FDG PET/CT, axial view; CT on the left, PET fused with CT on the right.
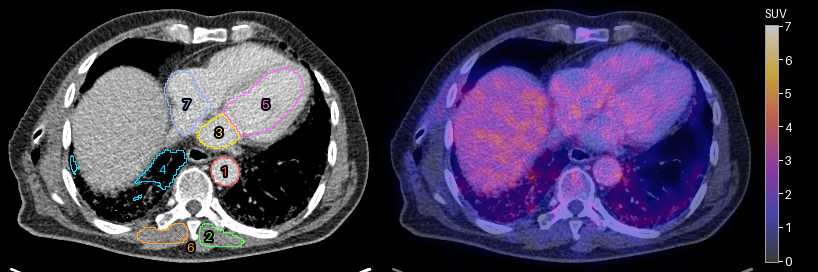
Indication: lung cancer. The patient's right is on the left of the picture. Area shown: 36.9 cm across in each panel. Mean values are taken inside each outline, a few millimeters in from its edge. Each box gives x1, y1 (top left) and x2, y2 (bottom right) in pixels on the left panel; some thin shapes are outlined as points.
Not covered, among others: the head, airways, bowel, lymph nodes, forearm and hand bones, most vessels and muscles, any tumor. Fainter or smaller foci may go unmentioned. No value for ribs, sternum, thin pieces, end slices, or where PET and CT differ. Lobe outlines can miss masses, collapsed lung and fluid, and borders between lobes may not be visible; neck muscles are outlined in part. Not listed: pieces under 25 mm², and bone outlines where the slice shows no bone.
Lower chest and upper abdomen.
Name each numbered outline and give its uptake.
1: aorta, SUVmean about 2.5
2: left deep back muscles, SUVmean about 1.0
3: left atrium, SUVmean about 2.2
4: right lower lobe, SUVmean about 2.1
5: left ventricle, SUVmean about 2.4
6: right deep back muscles, SUVmean about 1.1
7: right atrium, SUVmean about 2.6
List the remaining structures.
Liver: x1=73 y1=67 x2=167 y2=188; SUVmean about 2.9
Left lower lobe: x1=259 y1=129 x2=325 y2=213 and outline 252,177 255,177 254,183 258,189 257,199 260,200 259,196 263,199 261,192 273,199 273,215 266,213 267,208 258,204 251,193 244,205 238,200 233,203 224,198 232,189 235,194 236,190 249,193 247,181 and x1=247 y1=204 x2=260 y2=215; SUVmean about 0.8
Right middle lobe: outline 127,40 161,41 179,48 161,58 155,74 138,66 117,65 102,72 89,88 80,91 94,61 111,47; SUVmean about 0.4
Left upper lobe: x1=305 y1=120 x2=329 y2=146 and x1=311 y1=92 x2=329 y2=119 and x1=315 y1=83 x2=318 y2=91
Myocardium: outline 281,60 293,61 306,70 310,78 309,99 284,134 270,142 248,145 242,138 272,129 293,109 304,89 301,75 286,66 273,69 243,94 230,100 223,109 216,105 216,100 248,70; SUVmean about 2.0
Right ventricle: x1=190 y1=43 x2=284 y2=102; SUVmean about 2.2
Inferior vena cava: x1=185 y1=126 x2=196 y2=135
Right scapula: x1=53 y1=194 x2=61 y2=202
Sternum: x1=191 y1=28 x2=228 y2=42
Vertebrae (parts of two levels): x1=157 y1=169 x2=223 y2=228 and x1=188 y1=221 x2=199 y2=232; SUVmean about 2.1
Right ribs: x1=79 y1=55 x2=95 y2=72 and x1=65 y1=86 x2=73 y2=106 and x1=63 y1=123 x2=70 y2=148 and x1=63 y1=170 x2=79 y2=205 and x1=168 y1=197 x2=174 y2=205 and x1=96 y1=221 x2=130 y2=232
Left ribs: x1=314 y1=72 x2=329 y2=92 and x1=331 y1=103 x2=336 y2=125 and x1=328 y1=143 x2=335 y2=165 and x1=304 y1=184 x2=323 y2=217 and outline 214,198 225,214 236,223 253,229 270,230 275,234 259,237 231,229 212,208 211,202